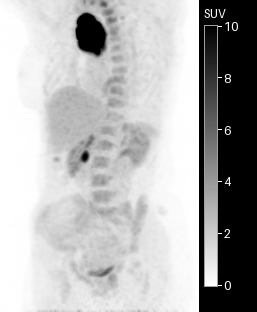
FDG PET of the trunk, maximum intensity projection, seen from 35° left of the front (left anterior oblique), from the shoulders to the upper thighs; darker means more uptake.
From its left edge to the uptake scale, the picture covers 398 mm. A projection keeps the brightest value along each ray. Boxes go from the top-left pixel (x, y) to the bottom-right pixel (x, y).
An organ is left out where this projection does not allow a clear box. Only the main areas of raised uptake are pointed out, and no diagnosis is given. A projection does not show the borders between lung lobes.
Liver (45, 85) to (117, 156): projected value about SUV 2.6. Left kidney (114, 122) to (151, 179): peak SUV 4.9 in this picture. The right kidney is at (63, 129) to (99, 179), peak above SUV 10, the top of the scale. The urinary bladder is at (80, 263) to (120, 284), peak SUV 6.7 in this picture.
Increased uptake in the chest, near the midline covers (74, 11) to (108, 57) (peak above SUV 10, the top of the scale). There is a focus of increased uptake in the lower neck, near the midline (peak SUV 5.2 in this picture), at (87, 0) to (97, 6).